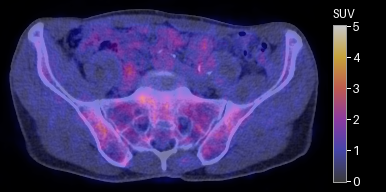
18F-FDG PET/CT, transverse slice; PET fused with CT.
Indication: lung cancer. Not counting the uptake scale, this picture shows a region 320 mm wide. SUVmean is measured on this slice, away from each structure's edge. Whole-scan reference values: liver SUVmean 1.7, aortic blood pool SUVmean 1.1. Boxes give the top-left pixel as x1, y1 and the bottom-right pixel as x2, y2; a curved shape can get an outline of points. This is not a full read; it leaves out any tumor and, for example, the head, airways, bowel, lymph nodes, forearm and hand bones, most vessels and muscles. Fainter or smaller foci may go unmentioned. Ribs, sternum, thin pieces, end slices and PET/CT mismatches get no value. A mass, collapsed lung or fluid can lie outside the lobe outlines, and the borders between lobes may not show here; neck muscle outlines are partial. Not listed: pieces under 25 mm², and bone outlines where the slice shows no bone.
The slice passes through the pelvis.
Left iliac artery: x1=159 y1=51 x2=175 y2=61 and x1=198 y1=63 x2=209 y2=73. Right iliac artery at x1=127 y1=69 x2=134 y2=76. The left iliac vein is at x1=156 y1=59 x2=207 y2=90, SUVmean 1.0, below the liver. The right iliac vein is at x1=119 y1=77 x2=132 y2=88. Left deep back muscles, x1=170 y1=154 x2=195 y2=170, SUVmean 1.0. The right deep back muscles are at x1=131 y1=153 x2=158 y2=172, SUVmean 0.6. The left gluteus maximus is at x1=221 y1=128 x2=289 y2=169, SUVmean 0.7. The right gluteus maximus is at x1=38 y1=125 x2=104 y2=170, SUVmean 0.6. Left gluteus medius outline 304,60 311,65 314,79 303,107 291,118 268,125 249,138 236,138 239,128 259,106 283,93 295,81: SUVmean 0.8. Right gluteus medius, outline 16,66 24,69 34,85 86,126 86,138 70,135 31,115 13,85 11,74, SUVmean 0.8. The right gluteus minimus is at outline 28,46 33,49 35,54 35,68 38,76 50,93 34,84 28,75. Left iliopsoas, x1=205 y1=46 x2=284 y2=99, SUVmean 0.8. Right iliopsoas, x1=48 y1=45 x2=121 y2=98, SUVmean 0.8. Left ilium, outline 287,29 295,31 301,40 291,79 241,120 230,137 226,152 217,161 202,164 198,156 199,146 224,116 228,100 238,105 251,102 278,81 284,70, SUVmean 1.6. Right ilium outline 38,22 43,23 43,41 53,75 78,99 84,102 98,100 101,116 120,139 120,149 123,150 120,153 127,157 124,165 111,164 99,152 95,137 78,111 42,81 38,51 28,38 31,26: SUVmean 1.6. Sacrum x1=99 y1=86 x2=224 y2=169: SUVmean 1.7.